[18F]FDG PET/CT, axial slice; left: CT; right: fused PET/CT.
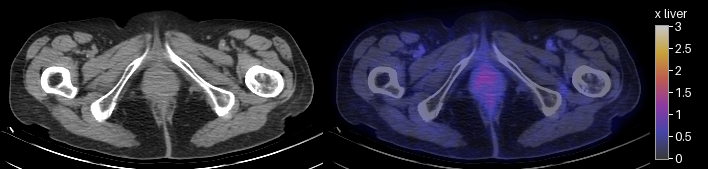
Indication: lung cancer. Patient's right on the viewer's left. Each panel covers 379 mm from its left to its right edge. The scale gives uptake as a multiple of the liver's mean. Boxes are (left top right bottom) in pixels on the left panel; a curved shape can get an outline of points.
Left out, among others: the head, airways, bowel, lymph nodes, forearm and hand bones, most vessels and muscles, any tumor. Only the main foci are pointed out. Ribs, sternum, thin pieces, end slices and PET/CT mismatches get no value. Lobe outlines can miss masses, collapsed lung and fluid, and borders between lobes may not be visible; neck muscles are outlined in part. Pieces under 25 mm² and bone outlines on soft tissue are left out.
Pelvis.
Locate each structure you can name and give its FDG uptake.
| Structure | Location | Uptake |
|---|---|---|
| left gluteus maximus | (193 104 273 146) | about 0.2 x liver |
| right gluteus maximus | outline 51,105 63,107 83,121 119,126 132,134 134,142 130,145 118,145 76,133 54,118 49,109 | about 0.3 x liver |
| left iliopsoas muscle | (238 51 255 67) | - |
| left ischium and pubis | outline 166,45 204,81 233,95 233,104 225,117 218,115 208,94 179,66 164,56 | about 0.1 x liver |
| right ischiopubic ramus and ischium | outline 146,52 146,58 120,89 109,116 102,121 97,120 91,111 91,105 108,93 118,83 128,65 | about 0.1 x liver |
| left femur | (245 65 283 97) | about 0.2 x liver |
| right femur | (41 66 76 97) | about 0.2 x liver |